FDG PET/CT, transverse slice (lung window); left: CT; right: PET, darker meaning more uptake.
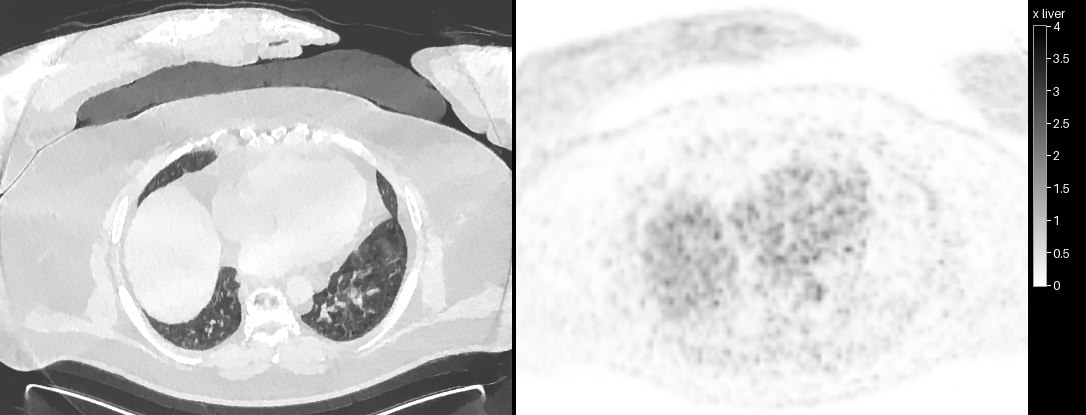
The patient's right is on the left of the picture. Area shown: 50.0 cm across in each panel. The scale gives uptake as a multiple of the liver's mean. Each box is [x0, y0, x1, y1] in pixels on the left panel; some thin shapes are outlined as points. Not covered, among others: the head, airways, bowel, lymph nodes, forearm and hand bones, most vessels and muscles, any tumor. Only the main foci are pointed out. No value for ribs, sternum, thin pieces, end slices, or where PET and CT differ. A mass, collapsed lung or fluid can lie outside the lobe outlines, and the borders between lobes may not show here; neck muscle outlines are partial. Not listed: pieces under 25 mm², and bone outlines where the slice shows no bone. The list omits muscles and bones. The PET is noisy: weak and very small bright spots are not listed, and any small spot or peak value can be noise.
Level of the lung bases and upper abdomen.
Anatomy and uptake:
Liver: [124, 184, 220, 322]; here 0.9 times the whole liver's mean
Left lower lobe: [301, 217, 407, 342]; mean uptake 0.2 times the liver's
Right lower lobe: [146, 267, 240, 351]; mean uptake 0.3 times the liver's
Right middle lobe: outline 204,149 214,151 211,162 195,170 183,171 138,200 146,184 161,169 187,152
Left upper lobe: [376, 171, 398, 216]
Myocardium: outline 334,161 348,162 364,179 367,209 357,234 344,250 327,260 315,260 312,255 333,244 354,217 358,191 351,176 344,170 324,175 308,188 305,197 282,226 277,215 300,179; mean uptake 0.5 times the liver's
Left atrium: [240, 228, 310, 274]; mean uptake 1.0 times the liver's
Right atrium: [212, 188, 273, 244]; mean uptake 0.8 times the liver's
Left ventricle: [283, 171, 357, 254]; mean uptake 0.8 times the liver's
Right ventricle: [240, 156, 333, 215]; mean uptake 0.7 times the liver's
Aorta: [287, 275, 312, 303]; mean uptake 1.1 times the liver's